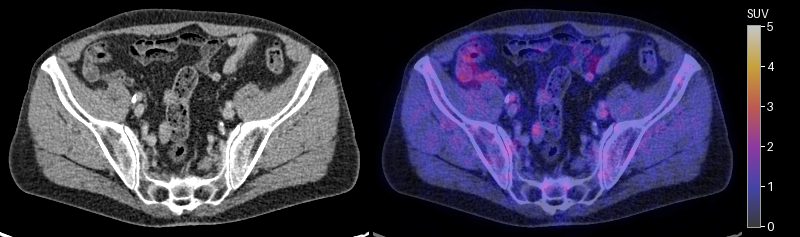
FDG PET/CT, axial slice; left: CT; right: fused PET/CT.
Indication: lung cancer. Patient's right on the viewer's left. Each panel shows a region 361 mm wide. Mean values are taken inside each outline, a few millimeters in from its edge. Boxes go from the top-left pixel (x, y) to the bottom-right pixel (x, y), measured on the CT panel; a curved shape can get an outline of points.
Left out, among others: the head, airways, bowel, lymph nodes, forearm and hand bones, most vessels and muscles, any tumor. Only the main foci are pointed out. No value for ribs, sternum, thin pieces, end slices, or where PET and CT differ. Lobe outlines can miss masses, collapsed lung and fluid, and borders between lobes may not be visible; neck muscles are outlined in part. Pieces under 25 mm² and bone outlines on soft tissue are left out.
The slice passes through the pelvis.
[{"structure": "left iliac artery", "location": "(226, 101) to (232, 107)"}, {"structure": "right iliac artery", "location": "(132, 93) to (142, 103)"}, {"structure": "left iliac vein", "location": "(223, 107) to (234, 118)"}, {"structure": "right iliac vein", "location": "(133, 104) to (143, 115)"}, {"structure": "left gluteus maximus", "location": "outline (320, 148) (329, 148) (331, 155) (325, 170) (317, 177) (274, 187) (239, 203) (230, 201) (264, 174) (293, 164)", "uptake": "SUVmean about 0.7"}, {"structure": "right gluteus maximus", "location": "outline (36, 151) (45, 151) (81, 170) (123, 185) (136, 196) (140, 206) (58, 183) (41, 169) (36, 161)", "uptake": "SUVmean about 0.7"}, {"structure": "left gluteus medius", "location": "outline (327, 84) (336, 91) (336, 115) (331, 133) (279, 163) (263, 164) (270, 147) (287, 128) (309, 112)", "uptake": "SUVmean about 1.0"}, {"structure": "right gluteus medius", "location": "(29, 88) to (105, 166)", "uptake": "SUVmean about 1.0"}, {"structure": "left gluteus minimus", "location": "outline (318, 77) (322, 77) (323, 84) (316, 103) (299, 120) (285, 129) (278, 129) (287, 117) (307, 100)"}, {"structure": "right gluteus minimus", "location": "outline (44, 77) (48, 77) (55, 96) (86, 128) (88, 135) (67, 123) (47, 104) (43, 93)", "uptake": "SUVmean about 1.1"}, {"structure": "left iliopsoas", "location": "(233, 62) to (306, 120)", "uptake": "SUVmean about 1.0"}, {"structure": "right iliopsoas", "location": "(67, 73) to (129, 120)", "uptake": "SUVmean about 1.1"}, {"structure": "left ilium", "location": "outline (312, 54) (322, 59) (326, 69) (317, 74) (306, 100) (269, 133) (245, 180) (232, 187) (230, 147) (238, 130) (246, 122) (273, 116) (292, 98) (306, 75)", "uptake": "SUVmean about 1.2"}, {"structure": "right ilium", "location": "outline (50, 56) (55, 57) (76, 101) (101, 121) (116, 122) (123, 128) (136, 161) (134, 181) (124, 183) (93, 131) (64, 106) (52, 77) (41, 67)", "uptake": "SUVmean about 1.3"}, {"structure": "sacrum", "location": "outline (235, 130) (237, 133) (228, 148) (231, 189) (219, 203) (201, 203) (177, 213) (166, 204) (141, 200) (135, 190) (137, 154) (127, 131) (136, 136) (145, 154) (143, 172) (150, 179) (168, 182) (172, 178) (216, 178) (223, 169) (224, 147) (230, 133)", "uptake": "SUVmean about 1.0"}]